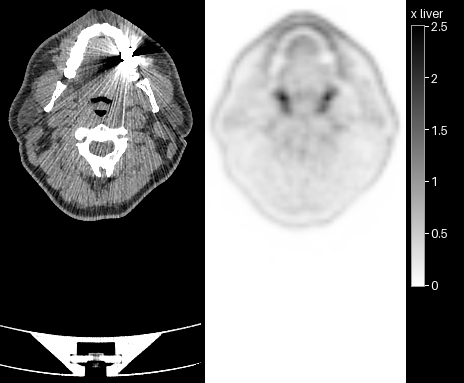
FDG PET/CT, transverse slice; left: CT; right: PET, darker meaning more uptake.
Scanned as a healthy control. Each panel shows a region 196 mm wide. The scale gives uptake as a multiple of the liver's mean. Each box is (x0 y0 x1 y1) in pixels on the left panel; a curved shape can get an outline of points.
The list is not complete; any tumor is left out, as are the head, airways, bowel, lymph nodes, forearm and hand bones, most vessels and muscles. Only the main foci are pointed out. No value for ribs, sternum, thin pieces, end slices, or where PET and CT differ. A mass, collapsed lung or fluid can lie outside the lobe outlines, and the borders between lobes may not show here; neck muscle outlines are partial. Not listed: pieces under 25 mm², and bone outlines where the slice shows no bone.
Level of the upper cervical spine.
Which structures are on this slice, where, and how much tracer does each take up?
[{"structure": "cervical vertebra", "location": "(75 124 127 175)", "uptake": "about 0.6 x liver"}]
There is a focus of increased uptake at the level of the upper neck, right of the midline, in front of the spine (up to 2.3 x liver), at (72 91 83 110). A focus of increased uptake lies at the level of the upper neck, left of the midline, in front of the spine, at (115 92 127 110); up to 2.1 x liver.